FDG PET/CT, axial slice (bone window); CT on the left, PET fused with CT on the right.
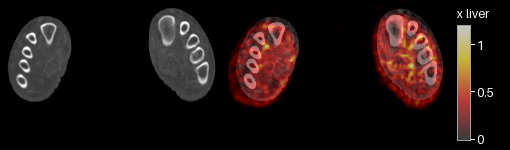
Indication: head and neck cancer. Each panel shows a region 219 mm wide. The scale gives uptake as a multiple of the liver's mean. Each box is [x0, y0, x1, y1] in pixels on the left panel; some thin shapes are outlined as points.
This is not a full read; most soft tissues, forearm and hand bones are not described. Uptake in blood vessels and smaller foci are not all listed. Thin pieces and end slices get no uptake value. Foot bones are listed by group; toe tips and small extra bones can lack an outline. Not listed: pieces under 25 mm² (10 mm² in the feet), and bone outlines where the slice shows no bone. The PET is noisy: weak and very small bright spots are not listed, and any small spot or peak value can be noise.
Ankle or foot level.
[{"structure": "left metatarsal bones", "location": "outline 163,15 171,15 177,22 186,21 198,37 208,63 207,79 203,85 198,82 189,60 185,38 177,34 170,45 162,43 158,20", "uptake": "mean uptake 0.2 times the liver's"}, {"structure": "right metatarsal bones", "location": "[16, 32, 37, 88] and [40, 22, 56, 45]", "uptake": "mean uptake 0.3 times the liver's"}]